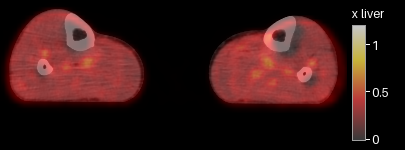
PET/CT with FDG, axial slice; PET fused with CT.
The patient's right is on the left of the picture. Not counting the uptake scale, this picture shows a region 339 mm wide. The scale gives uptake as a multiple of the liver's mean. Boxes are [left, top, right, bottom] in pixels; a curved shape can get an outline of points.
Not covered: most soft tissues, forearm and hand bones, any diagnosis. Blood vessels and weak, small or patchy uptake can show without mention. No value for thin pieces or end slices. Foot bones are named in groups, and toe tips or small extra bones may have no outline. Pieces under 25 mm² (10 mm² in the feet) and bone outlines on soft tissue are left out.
Lower legs.
[{"structure": "left fibula", "location": "[297, 67, 311, 81]"}, {"structure": "right fibula", "location": "[37, 59, 51, 74]"}, {"structure": "left tibia", "location": "[264, 16, 295, 51]", "uptake": "about 0.2 x liver"}, {"structure": "right tibia", "location": "[64, 13, 94, 51]", "uptake": "about 0.1 x liver"}]